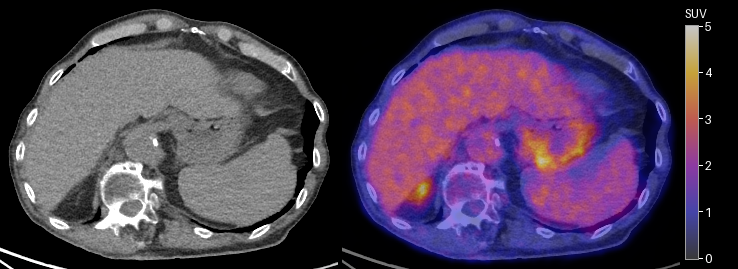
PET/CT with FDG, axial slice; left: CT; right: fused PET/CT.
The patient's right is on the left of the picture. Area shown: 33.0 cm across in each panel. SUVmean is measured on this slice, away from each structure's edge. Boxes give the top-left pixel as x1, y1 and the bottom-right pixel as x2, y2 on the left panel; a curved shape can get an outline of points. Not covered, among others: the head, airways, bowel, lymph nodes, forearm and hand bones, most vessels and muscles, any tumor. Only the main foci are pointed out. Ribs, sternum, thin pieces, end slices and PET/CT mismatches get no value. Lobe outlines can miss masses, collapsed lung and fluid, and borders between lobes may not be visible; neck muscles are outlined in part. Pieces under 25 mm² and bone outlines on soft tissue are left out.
Level of the lung bases and upper abdomen.
| Structure | Location | Uptake |
|---|---|---|
| liver | x1=26 y1=46 x2=239 y2=209 | mean SUV 2.5 |
| lower lobe of the left lung | outline 307,139 312,142 311,167 305,174 302,187 297,193 298,171 302,170 309,161 309,157 304,150 and x1=255 y1=202 x2=292 y2=227 and x1=233 y1=228 x2=242 y2=232 | - |
| lower lobe of the right lung | x1=89 y1=48 x2=97 y2=53 | - |
| upper lobe of the left lung | x1=303 y1=102 x2=319 y2=141 | - |
| spleen | x1=178 y1=134 x2=296 y2=224 | mean SUV 2.0, below the liver |
| stomach with its contents | x1=170 y1=114 x2=243 y2=164 | mean SUV 2.6; in or next to it: SUV up to 4.8 here |
| right ventricle | x1=233 y1=75 x2=257 y2=94 | - |
| aorta | x1=124 y1=133 x2=160 y2=161 | mean SUV 2.1, below the liver |
| left paraspinal muscles | x1=146 y1=222 x2=200 y2=246 | mean SUV 0.8 |
| right paraspinal muscles | x1=78 y1=231 x2=134 y2=251 | mean SUV 1.0 |
| vertebra | x1=101 y1=164 x2=157 y2=234 | mean SUV 1.6 |
| right ribs | x1=49 y1=70 x2=61 y2=84 and x1=27 y1=110 x2=36 y2=124 and x1=16 y1=143 x2=23 y2=160 and x1=25 y1=184 x2=34 y2=202 and x1=95 y1=217 x2=109 y2=228 and x1=50 y1=219 x2=68 y2=228 | - |
| left ribs | x1=283 y1=70 x2=295 y2=80 and x1=314 y1=103 x2=323 y2=121 and x1=313 y1=150 x2=319 y2=166 and x1=296 y1=189 x2=306 y2=207 and x1=249 y1=225 x2=268 y2=238 and x1=195 y1=228 x2=211 y2=236 | - |
There is increased uptake at x1=77 y1=184 x2=84 y2=194 (SUV up to 4.7 here).